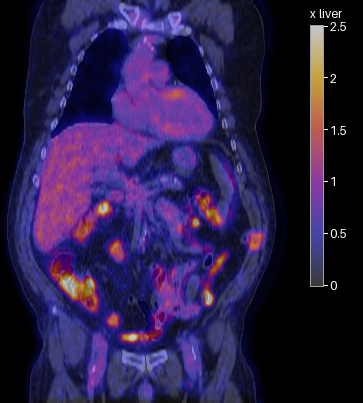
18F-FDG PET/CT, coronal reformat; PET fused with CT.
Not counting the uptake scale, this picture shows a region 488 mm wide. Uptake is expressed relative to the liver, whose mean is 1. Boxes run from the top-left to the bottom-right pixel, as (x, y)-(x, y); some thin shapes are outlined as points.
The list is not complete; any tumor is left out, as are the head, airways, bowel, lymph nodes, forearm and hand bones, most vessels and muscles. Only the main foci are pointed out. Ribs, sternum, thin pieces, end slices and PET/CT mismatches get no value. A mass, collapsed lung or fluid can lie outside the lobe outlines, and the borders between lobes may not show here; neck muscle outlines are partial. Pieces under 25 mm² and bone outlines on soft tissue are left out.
The plane lies in the middle of the trunk.
| Structure | Location | Uptake |
|---|---|---|
| gallbladder | (92, 191)-(98, 193) | - |
| liver | (32, 122)-(161, 252) | here 1.0 times the whole liver's mean |
| right lower lobe | (51, 109)-(110, 136) | mean uptake 0.3 times the liver's |
| right middle lobe | (65, 78)-(117, 115) | mean uptake 0.2 times the liver's |
| left upper lobe | (166, 37)-(217, 115) | mean uptake 0.2 times the liver's |
| right upper lobe | (76, 28)-(127, 80) | mean uptake 0.2 times the liver's |
| pancreas | outline (155, 178) (161, 178) (162, 181) (180, 181) (181, 190) (161, 190) (162, 183) (158, 183) (154, 190) (153, 186) (148, 186) (147, 190) (143, 191) (140, 199) (135, 203) (134, 208) (131, 208) (130, 211) (125, 211) (125, 191) (136, 191) (139, 184) (144, 184) (145, 181) (154, 181) | mean uptake 0.8 times the liver's |
| spleen | (209, 153)-(232, 224) | - |
| stomach | (172, 147)-(195, 174) | mean uptake 0.6 times the liver's |
| myocardium | outline (162, 87) (188, 87) (189, 91) (194, 91) (206, 103) (206, 108) (209, 109) (212, 116) (212, 127) (207, 136) (203, 137) (203, 140) (195, 140) (194, 143) (191, 143) (190, 140) (170, 140) (169, 136) (158, 136) (157, 133) (152, 133) (146, 112) (150, 112) (150, 115) (154, 116) (163, 128) (168, 128) (174, 134) (201, 134) (207, 124) (205, 112) (202, 111) (201, 106) (198, 105) (195, 99) (186, 96) (185, 93) (175, 93) (170, 99) (162, 102) (158, 96) (158, 91) (161, 91) | mean uptake 1.0 times the liver's |
| right atrium | (109, 87)-(143, 130) | mean uptake 0.8 times the liver's |
| left ventricle | (147, 94)-(206, 133) | mean uptake 0.8 times the liver's |
| right ventricle | (144, 119)-(146, 124) | - |
| aorta | (122, 44)-(151, 102) | mean uptake 0.8 times the liver's |
| left femoral artery | (189, 334)-(201, 368) | - |
| right external iliac or femoral artery | (92, 334)-(99, 355) | - |
| right femoral artery | (89, 359)-(94, 371) | - |
| left femoral vein | (182, 344)-(193, 368) | mean uptake 0.8 times the liver's |
| right femoral vein | (95, 341)-(106, 371) | mean uptake 0.8 times the liver's |
| portal and splenic vein | (94, 166)-(136, 190) and (141, 191)-(155, 199) | mean uptake 0.6 times the liver's |
| pulmonary artery | (149, 62)-(166, 86) | mean uptake 0.8 times the liver's |
| left iliopsoas | (210, 319)-(223, 349) | - |
| right iliopsoas | (61, 319)-(88, 361) | mean uptake 0.3 times the liver's |
| left pubic bone | (146, 350)-(166, 371) | mean uptake 0.4 times the liver's |
| right pubic bone | (122, 353)-(143, 371) | mean uptake 0.4 times the liver's |
| left clavicle | (169, 12)-(180, 27) | mean uptake 0.7 times the liver's |
| right clavicle | (120, 3)-(139, 27) | mean uptake 0.6 times the liver's |
| sternum | (141, 19)-(163, 30) | - |
| right ribs | (109, 22)-(115, 27) and (91, 34)-(96, 40) and (78, 50)-(83, 58) and (71, 66)-(75, 74) and (67, 81)-(71, 90) and (61, 97)-(65, 108) and (51, 119)-(56, 130) and (41, 147)-(44, 158) and (33, 175)-(38, 183) | - |
| left ribs | (199, 47)-(203, 55) and (206, 66)-(211, 74) and (211, 81)-(217, 90) and (216, 100)-(220, 108) and (222, 119)-(226, 127) and (231, 141)-(235, 149) and (237, 162)-(241, 174) | - |
Further areas of uptake in the abdomen or pelvis: (61, 275)-(93, 296), (205, 291)-(212, 305), (124, 334)-(136, 340), (99, 203)-(107, 211) and (193, 219)-(198, 224); highest among them: peak above 2.5 times the liver's mean, the top of the scale.